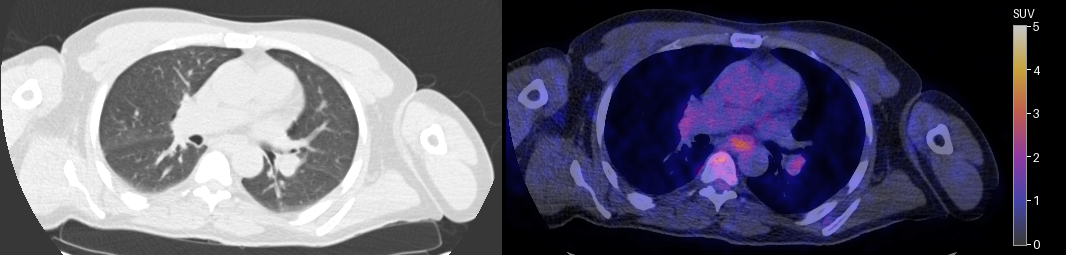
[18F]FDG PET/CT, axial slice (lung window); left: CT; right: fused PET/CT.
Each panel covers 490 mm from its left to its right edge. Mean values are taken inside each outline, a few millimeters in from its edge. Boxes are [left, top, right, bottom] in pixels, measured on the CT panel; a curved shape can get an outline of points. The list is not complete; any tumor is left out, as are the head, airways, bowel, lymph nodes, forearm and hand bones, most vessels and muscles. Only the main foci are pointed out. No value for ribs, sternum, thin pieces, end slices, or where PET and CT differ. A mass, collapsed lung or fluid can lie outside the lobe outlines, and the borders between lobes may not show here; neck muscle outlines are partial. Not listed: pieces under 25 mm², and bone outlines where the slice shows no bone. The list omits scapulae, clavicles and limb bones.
Thoracic level.
| Structure | Location | Uptake |
|---|---|---|
| left lower lobe | [241, 159, 340, 213] | SUVmean 0.6 |
| right lower lobe | [103, 137, 207, 193] | SUVmean 0.5 |
| left upper lobe | [266, 49, 357, 179] | SUVmean 0.4 |
| right upper lobe | [100, 46, 240, 150] | SUVmean 0.4 |
| aorta | [212, 63, 251, 104] and [232, 146, 262, 176] | SUVmean 1.3 |
| pulmonary artery | [178, 108, 240, 133] and [283, 160, 296, 173] | SUVmean 1.4 |
| main pulmonary artery | [257, 65, 293, 105] | SUVmean 1.1 |
| left deep back muscles | [215, 202, 253, 228] | SUVmean 0.6 |
| right deep back muscles | [171, 197, 207, 222] | SUVmean 0.6 |
| sternum | [225, 33, 256, 47] | - |
| vertebra | [196, 153, 229, 184] and [193, 190, 229, 210] | SUVmean 1.8 |
| right ribs | [152, 40, 174, 51] and [91, 89, 103, 145] and [97, 163, 111, 187] and [123, 194, 148, 208] | - |
| left ribs | [301, 52, 313, 59] and outline 345,83 356,92 357,101 364,117 365,141 363,141 363,135 360,131 357,112 and [343, 162, 360, 193] and outline 321,203 328,203 328,205 314,218 300,224 291,224 289,222 294,222 300,218 304,211 | - |
A focus of increased uptake lies in the chest, left of the midline, next to the aorta, at [226, 139, 241, 148]; peak SUV 3.1 in this picture.